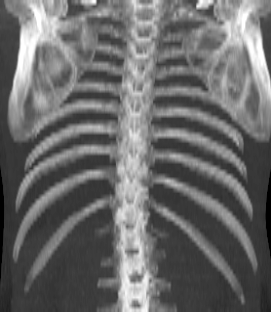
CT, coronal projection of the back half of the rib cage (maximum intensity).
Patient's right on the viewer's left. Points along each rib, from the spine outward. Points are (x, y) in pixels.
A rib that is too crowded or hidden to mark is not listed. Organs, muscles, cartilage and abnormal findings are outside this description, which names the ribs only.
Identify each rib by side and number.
Right 1st rib: (116, 5)
Left 1st rib: (174, 6) (195, 9)
Right 2nd rib: (116, 16) (75, 18)
Left 2nd rib: (174, 16) (215, 22)
Right 3rd rib: (115, 32)
Left 3rd rib: (173, 37)
Right 4th rib: (113, 49)
Left 4th rib: (171, 51)
Right 5th rib: (111, 68) (91, 67)
Left 5th rib: (169, 70) (190, 71)
Right 6th rib: (109, 87) (88, 86)
Left 6th rib: (168, 90) (188, 91) (208, 98)
Right 7th rib: (108, 105) (87, 105) (66, 109)
Left 7th rib: (166, 109) (186, 111) (207, 118)
Right 8th rib: (106, 126) (85, 128) (63, 136)
Left 8th rib: (164, 132) (184, 134) (205, 144)
Right 9th rib: (104, 147) (83, 151) (62, 158)
Left 9th rib: (162, 155) (183, 159) (203, 168)
Right 10th rib: (102, 172) (81, 178) (60, 190)
Left 10th rib: (160, 178) (181, 188) (201, 199)
Right 11th rib: (101, 202) (81, 214) (61, 233)
Left 11th rib: (160, 209) (181, 222) (204, 245)
Right 12th rib: (102, 232)
Left 12th rib: (159, 231)